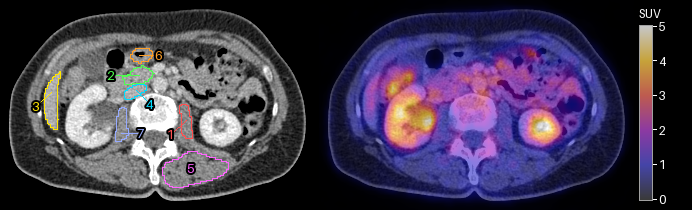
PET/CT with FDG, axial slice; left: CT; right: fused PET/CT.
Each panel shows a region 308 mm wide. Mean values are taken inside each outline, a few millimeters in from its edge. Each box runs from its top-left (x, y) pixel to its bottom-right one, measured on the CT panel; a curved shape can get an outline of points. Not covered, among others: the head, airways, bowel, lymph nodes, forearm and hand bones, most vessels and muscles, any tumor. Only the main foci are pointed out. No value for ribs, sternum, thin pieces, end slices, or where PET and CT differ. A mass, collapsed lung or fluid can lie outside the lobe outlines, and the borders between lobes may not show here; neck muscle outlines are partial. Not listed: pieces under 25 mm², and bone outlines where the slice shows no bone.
Abdomen.
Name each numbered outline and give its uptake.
1: left psoas, SUVmean about 1.2
2: pancreas, SUVmean about 2.1
3: liver
4: inferior vena cava
5: left deep back muscles, SUVmean about 0.9
6: stomach
7: right psoas, SUVmean about 1.2
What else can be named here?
Gallbladder: (81, 51) to (104, 76); SUVmean about 1.2
Left kidney: (199, 108) to (241, 146); SUVmean about 3.0
Right kidney: (65, 84) to (111, 147); SUVmean about 3.4
Aorta: (152, 76) to (166, 90)
Right deep back muscles: (79, 154) to (146, 186); SUVmean about 0.8
Vertebrae (parts of two levels): (130, 93) to (177, 130) and (164, 136) to (178, 155) and (130, 137) to (143, 155) and (138, 147) to (169, 183); SUVmean about 2.2
Right rib: (38, 104) to (40, 115)
Left ribs: (264, 67) to (271, 78) and (273, 104) to (277, 113)
On PET there is increased uptake at (216, 121) to (232, 132), in or next to the left kidney (peak over SUV 5, where the scale ends). On PET there is increased uptake at (78, 108) to (84, 117) and (104, 116) to (112, 125), in or next to the right kidney (highest among them: peak over SUV 5, where the scale ends).